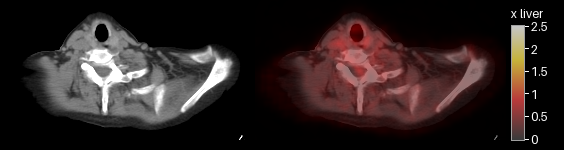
18F-FDG PET/CT, transverse slice; left: CT; right: fused PET/CT.
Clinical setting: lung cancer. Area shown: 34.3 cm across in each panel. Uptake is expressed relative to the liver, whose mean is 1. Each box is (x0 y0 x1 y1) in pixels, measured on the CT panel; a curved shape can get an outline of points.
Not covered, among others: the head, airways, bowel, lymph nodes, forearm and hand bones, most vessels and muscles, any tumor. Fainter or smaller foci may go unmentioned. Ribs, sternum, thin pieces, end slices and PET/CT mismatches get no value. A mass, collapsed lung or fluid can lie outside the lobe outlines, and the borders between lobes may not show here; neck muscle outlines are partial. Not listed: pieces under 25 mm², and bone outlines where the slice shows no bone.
Lower neck and top of the chest.
Structures:
Left thyroid lobe: (109 36 117 46)
Left deep back muscles: (110 86 125 110); mean uptake 0.4 times the liver's
Right deep back muscles: (78 78 98 106); mean uptake 0.3 times the liver's
Left clavicle: (196 57 202 59)
Left scapula: outline 217,62 224,65 223,77 183,108 205,83 and (159 95 161 100)
Vertebrae (parts of three levels): (80 50 116 64) and outline 111,61 116,66 127,67 119,68 120,72 108,80 105,88 95,82 81,66 85,63 98,76 105,77 113,70 104,64 and (116 73 130 82) and (102 89 107 114); mean uptake 0.5 times the liver's
Left ribs: (129 70 145 77) and (132 86 151 93)